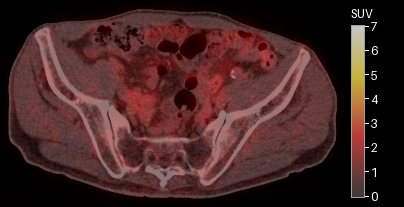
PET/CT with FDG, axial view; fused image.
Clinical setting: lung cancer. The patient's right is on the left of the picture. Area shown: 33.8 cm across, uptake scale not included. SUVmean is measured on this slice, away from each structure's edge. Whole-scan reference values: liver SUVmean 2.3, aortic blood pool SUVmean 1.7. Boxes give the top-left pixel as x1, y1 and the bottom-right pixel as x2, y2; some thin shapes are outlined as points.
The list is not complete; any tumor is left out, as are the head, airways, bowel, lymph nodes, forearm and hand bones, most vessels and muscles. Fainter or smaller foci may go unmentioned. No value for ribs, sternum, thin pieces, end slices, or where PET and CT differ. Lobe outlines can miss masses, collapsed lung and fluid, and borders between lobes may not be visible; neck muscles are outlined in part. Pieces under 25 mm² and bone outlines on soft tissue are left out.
Pelvic level.
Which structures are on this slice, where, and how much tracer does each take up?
Structures:
Left iliac artery: x1=230 y1=68 x2=241 y2=77
Right iliac artery: x1=119 y1=69 x2=129 y2=79 and x1=134 y1=91 x2=144 y2=99
Left iliac vein: x1=216 y1=88 x2=227 y2=107
Right iliac vein: x1=117 y1=83 x2=132 y2=100
Left paraspinal muscles: x1=173 y1=178 x2=190 y2=187
Right paraspinal muscles: x1=130 y1=172 x2=156 y2=187; mean SUV 0.7
Left gluteus maximus: x1=220 y1=152 x2=293 y2=182; mean SUV 0.6
Right gluteus maximus: x1=39 y1=141 x2=102 y2=176; mean SUV 0.6
Left gluteus medius: outline 319,81 329,92 329,108 324,130 315,142 282,145 247,156 240,154 260,135 295,120 307,108; mean SUV 0.8
Right gluteus medius: x1=14 y1=65 x2=87 y2=145; mean SUV 0.8
Left gluteus minimus: outline 308,65 315,69 319,79 301,110 281,124 260,128 263,121 290,104 303,69; mean SUV 0.8
Right gluteus minimus: outline 34,48 38,51 45,82 73,109 72,116 49,104 37,88 31,71 31,51; mean SUV 0.8
Left iliopsoas muscle: x1=226 y1=52 x2=295 y2=108; mean SUV 0.8
Right iliopsoas muscle: x1=57 y1=46 x2=118 y2=97; mean SUV 0.8
Left iliac bone: outline 300,49 307,51 309,60 287,104 257,124 224,171 210,184 203,184 200,175 213,161 214,145 226,115 249,108 269,95 290,70; mean SUV 1.0
Right iliac bone: outline 43,28 48,29 56,59 67,79 80,91 107,103 113,151 119,163 116,168 121,176 113,176 106,170 82,115 49,85 36,39 36,32; mean SUV 0.9
Sacrum: x1=110 y1=109 x2=222 y2=187; mean SUV 0.9